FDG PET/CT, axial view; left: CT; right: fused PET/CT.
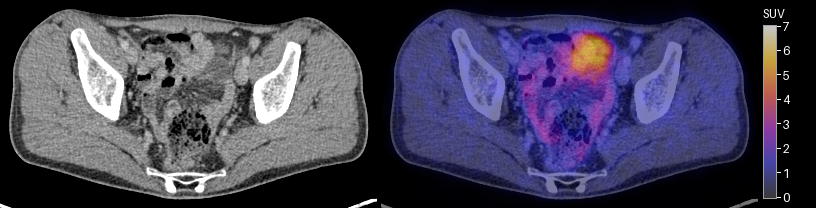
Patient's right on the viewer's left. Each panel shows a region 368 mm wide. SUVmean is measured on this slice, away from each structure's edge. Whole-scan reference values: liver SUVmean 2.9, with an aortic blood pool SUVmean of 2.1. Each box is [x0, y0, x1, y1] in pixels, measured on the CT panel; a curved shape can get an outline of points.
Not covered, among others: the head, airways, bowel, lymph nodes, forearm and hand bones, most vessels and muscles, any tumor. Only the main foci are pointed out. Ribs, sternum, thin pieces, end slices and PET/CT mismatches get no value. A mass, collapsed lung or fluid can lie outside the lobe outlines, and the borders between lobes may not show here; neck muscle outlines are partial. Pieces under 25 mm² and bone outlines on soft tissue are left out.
Pelvis.
Left external iliac artery at [242, 55, 250, 65]. Right external iliac artery at [120, 40, 128, 48]. Left external iliac vein at [234, 63, 247, 84]. Right external iliac vein at [126, 48, 138, 64]. The left gluteus maximus is at outline 350,119 353,139 342,150 274,165 242,181 233,181 229,176 240,160 271,143 312,137, SUVmean 0.7. Right gluteus maximus outline 26,108 52,125 90,135 125,152 144,169 150,181 131,181 99,168 34,150 26,142 23,131: SUVmean 0.8. Left gluteus medius [282, 40, 352, 134]: SUVmean 1.0. Right gluteus medius [20, 40, 67, 124]: SUVmean 0.8. The left gluteus minimus is at [288, 43, 321, 118], SUVmean 0.9. Right gluteus minimus [48, 34, 88, 110]: SUVmean 0.9. The left iliopsoas is at outline 294,25 302,27 301,37 283,47 272,69 258,77 253,76 249,69 251,60 278,33, SUVmean 0.8. Right iliopsoas outline 70,16 88,18 104,28 123,51 124,66 113,68 83,30 67,27 65,21: SUVmean 0.8. The left ilium is at [253, 42, 299, 122], SUVmean 1.1. Right ilium [71, 29, 122, 119]: SUVmean 1.0. Sacrum outline 146,168 155,169 160,174 218,174 224,171 224,175 206,179 201,191 196,190 196,181 188,184 174,181 175,190 168,191 166,180 148,173: SUVmean 0.7.
There is increased uptake at [191, 36, 226, 69] (peak SUV 5.8 in this picture).